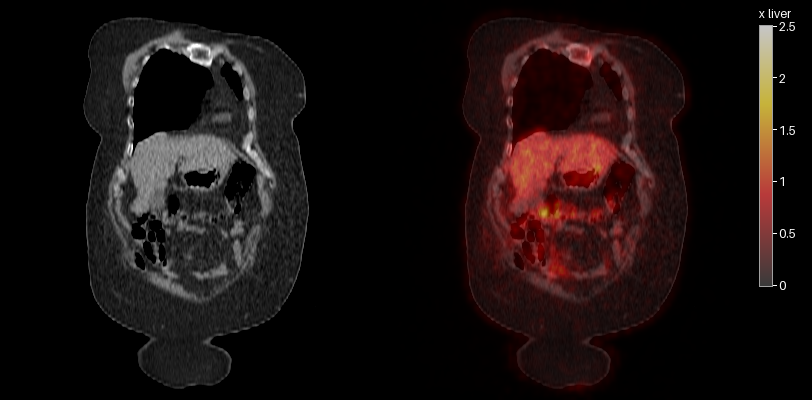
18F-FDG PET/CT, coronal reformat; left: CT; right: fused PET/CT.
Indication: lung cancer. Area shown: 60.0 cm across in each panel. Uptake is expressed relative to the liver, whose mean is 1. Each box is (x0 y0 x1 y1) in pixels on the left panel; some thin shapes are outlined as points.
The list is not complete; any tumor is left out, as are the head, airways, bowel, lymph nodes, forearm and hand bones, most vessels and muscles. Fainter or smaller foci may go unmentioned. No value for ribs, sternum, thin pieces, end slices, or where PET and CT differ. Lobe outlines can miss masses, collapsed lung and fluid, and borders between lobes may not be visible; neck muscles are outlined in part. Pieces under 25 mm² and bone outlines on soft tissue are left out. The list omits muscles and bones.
The plane lies in the front part of the trunk.
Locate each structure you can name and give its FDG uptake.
[{"structure": "gallbladder", "location": "(148 187 164 208)", "uptake": "about 0.5 x liver"}, {"structure": "liver", "location": "(130 131 236 215)", "uptake": "mean uptake on this slice 0.9 times the whole liver's mean"}, {"structure": "middle lobe of the right lung", "location": "(133 94 199 143)", "uptake": "about 0.2 x liver"}, {"structure": "upper lobe of the left lung", "location": "(222 62 242 96)"}, {"structure": "upper lobe of the right lung", "location": "(135 50 210 96)", "uptake": "about 0.2 x liver"}, {"structure": "stomach with its contents", "location": "(181 162 230 193)", "uptake": "about 0.8 x liver"}, {"structure": "right ventricle", "location": "(224 116 228 118)"}]